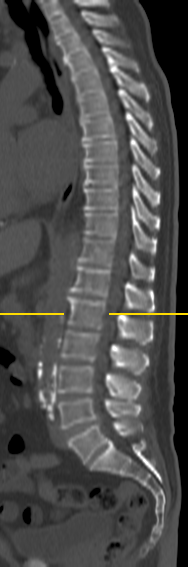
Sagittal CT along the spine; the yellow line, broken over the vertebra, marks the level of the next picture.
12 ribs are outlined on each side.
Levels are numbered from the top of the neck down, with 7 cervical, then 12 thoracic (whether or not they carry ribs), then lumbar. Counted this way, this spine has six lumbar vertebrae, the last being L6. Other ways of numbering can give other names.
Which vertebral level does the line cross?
The line runs through the body of L2.
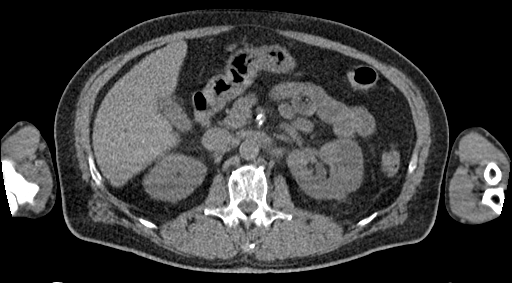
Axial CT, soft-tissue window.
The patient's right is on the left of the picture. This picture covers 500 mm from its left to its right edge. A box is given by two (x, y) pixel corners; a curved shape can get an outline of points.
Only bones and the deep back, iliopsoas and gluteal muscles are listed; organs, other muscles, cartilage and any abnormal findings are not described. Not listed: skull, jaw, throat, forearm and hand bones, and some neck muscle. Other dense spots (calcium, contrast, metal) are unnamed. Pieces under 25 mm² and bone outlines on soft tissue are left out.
L2 at outline (244, 165) (255, 168) (262, 165) (267, 184) (265, 203) (275, 212) (290, 215) (290, 218) (277, 217) (268, 224) (264, 224) (259, 215) (251, 218) (260, 206) (253, 198) (241, 198) (236, 204) (247, 218) (235, 215) (230, 223) (226, 223) (219, 215) (204, 214) (204, 210) (229, 206) (229, 178) (234, 170). The left rib 11 is at (409, 161)-(414, 171). Left rib 12: (358, 213)-(376, 224). Right rib 11 at (89, 156)-(100, 183). Right rib 12: (140, 219)-(154, 226). The right humerus is at (3, 161)-(37, 203). Left paraspinal muscles: (255, 218)-(336, 258). Right paraspinal muscles: (166, 218)-(242, 255). Left psoas muscle at (272, 176)-(291, 206). Right psoas muscle at (209, 175)-(223, 204).